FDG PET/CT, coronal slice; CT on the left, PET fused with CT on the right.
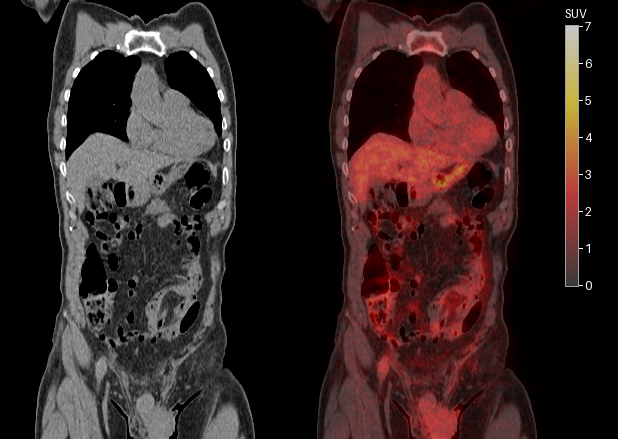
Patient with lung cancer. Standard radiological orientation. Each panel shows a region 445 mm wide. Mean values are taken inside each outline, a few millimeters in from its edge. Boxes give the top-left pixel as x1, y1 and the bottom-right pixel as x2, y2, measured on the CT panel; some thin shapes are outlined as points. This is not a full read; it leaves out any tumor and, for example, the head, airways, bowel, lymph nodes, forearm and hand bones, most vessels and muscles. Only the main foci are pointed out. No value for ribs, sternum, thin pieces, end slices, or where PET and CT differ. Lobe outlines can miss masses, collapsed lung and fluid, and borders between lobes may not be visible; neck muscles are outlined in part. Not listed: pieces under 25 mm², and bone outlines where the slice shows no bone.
The plane lies in the front part of the trunk.
Structures:
Gallbladder: x1=87 y1=174 x2=101 y2=187; SUVmean 1.6
Liver: x1=66 y1=133 x2=179 y2=211; SUVmean 2.5
Right lower lobe: x1=66 y1=131 x2=87 y2=158
Right middle lobe: x1=67 y1=98 x2=131 y2=140; SUVmean 0.4
Left upper lobe: x1=165 y1=53 x2=221 y2=134; SUVmean 0.4
Right upper lobe: x1=69 y1=51 x2=139 y2=100; SUVmean 0.3
Pancreas: x1=146 y1=199 x2=169 y2=213
Stomach: outline 177,161 189,161 190,166 184,173 174,179 164,189 164,192 161,194 149,192 147,198 137,205 126,203 125,184 138,184 147,180 148,176 154,173 167,174; SUVmean 2.5
Myocardium: x1=182 y1=114 x2=215 y2=151; SUVmean 2.1
Right atrium: x1=125 y1=107 x2=151 y2=145; SUVmean 1.8
Left ventricle: x1=195 y1=124 x2=209 y2=143
Right ventricle: x1=148 y1=101 x2=199 y2=155; SUVmean 1.9
Aorta: x1=132 y1=66 x2=166 y2=123; SUVmean 1.9
Right external iliac or femoral artery: x1=96 y1=356 x2=104 y2=378
Pulmonary artery: x1=163 y1=88 x2=185 y2=102; SUVmean 1.7
Right iliopsoas: x1=69 y1=328 x2=89 y2=365
Sternum: x1=124 y1=30 x2=164 y2=55
Right ribs: x1=90 y1=51 x2=97 y2=59 and x1=73 y1=68 x2=79 y2=76 and x1=64 y1=90 x2=68 y2=100 and x1=62 y1=116 x2=65 y2=125 and x1=60 y1=139 x2=64 y2=149 and x1=60 y1=163 x2=65 y2=175 and x1=66 y1=191 x2=73 y2=200
Left ribs: x1=190 y1=51 x2=196 y2=59 and x1=207 y1=68 x2=212 y2=76 and x1=218 y1=90 x2=223 y2=100 and x1=222 y1=118 x2=225 y2=128 and x1=224 y1=139 x2=229 y2=151 and x1=223 y1=167 x2=227 y2=181